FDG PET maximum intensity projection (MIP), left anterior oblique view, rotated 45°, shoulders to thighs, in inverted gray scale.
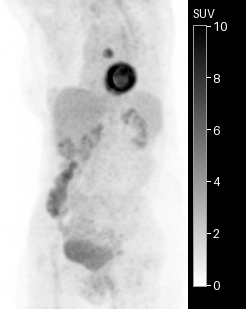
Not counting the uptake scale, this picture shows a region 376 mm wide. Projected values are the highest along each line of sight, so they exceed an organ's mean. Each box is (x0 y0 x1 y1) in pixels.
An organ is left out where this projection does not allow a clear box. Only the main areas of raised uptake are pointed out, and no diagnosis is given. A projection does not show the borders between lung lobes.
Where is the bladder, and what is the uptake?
At (62 236 116 272); SUV up to 5.4 here.
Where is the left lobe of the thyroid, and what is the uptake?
At (85 0 107 20); around SUV 2.1 as projected.
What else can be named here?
Left kidney: (116 106 151 156); SUV up to 4.6 here
Heart: (77 56 138 99); peak above the display maximum of SUV 10
Spleen: (125 89 164 143); around SUV 2.1 as projected
Right kidney: (66 122 105 170); SUV up to 5.7 here
Liver: (50 86 116 158); around SUV 2.9 as projected
A focus of increased uptake lies in the chest, right of the midline, at (101 47 115 59); SUV up to 7.2 here. A focus of increased uptake lies over the liver, at (58 140 70 147); SUV up to 5.0 here.
There is also increased uptake at (46 163 74 216) on this projection (SUV up to 6.8 here).